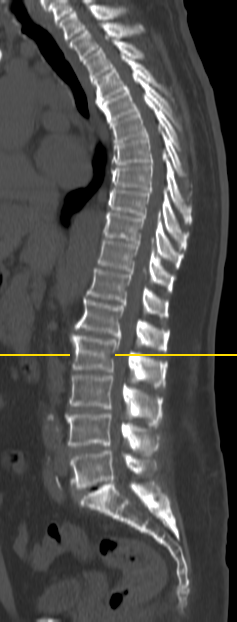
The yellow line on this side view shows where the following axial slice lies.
The line runs through the body of L2.
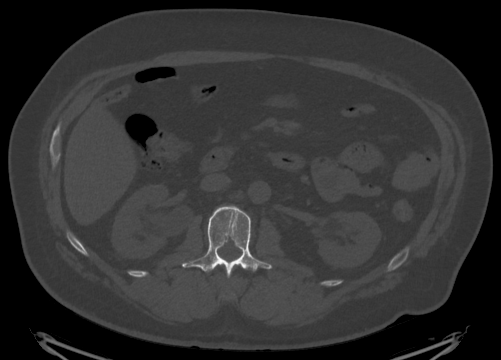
CT, axial slice, bone window.
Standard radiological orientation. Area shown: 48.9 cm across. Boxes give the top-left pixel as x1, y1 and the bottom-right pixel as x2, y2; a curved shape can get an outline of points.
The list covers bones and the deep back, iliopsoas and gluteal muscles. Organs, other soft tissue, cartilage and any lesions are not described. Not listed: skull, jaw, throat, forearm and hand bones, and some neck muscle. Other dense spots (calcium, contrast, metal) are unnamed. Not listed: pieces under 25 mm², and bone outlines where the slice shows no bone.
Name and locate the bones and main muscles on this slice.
Structures:
L2 vertebra: x1=183 y1=207 x2=270 y2=273
Left 11th rib: x1=388 y1=247 x2=409 y2=270
Left 12th rib: x1=321 y1=281 x2=341 y2=285
Right 10th rib: x1=50 y1=125 x2=59 y2=166
Right 11th rib: x1=67 y1=231 x2=87 y2=255
Right 12th rib: x1=128 y1=271 x2=146 y2=276
Left deep back muscles: x1=235 y1=268 x2=317 y2=321
Right deep back muscles: x1=136 y1=270 x2=222 y2=317
Left psoas: x1=256 y1=220 x2=278 y2=255
Right psoas: x1=183 y1=219 x2=201 y2=254